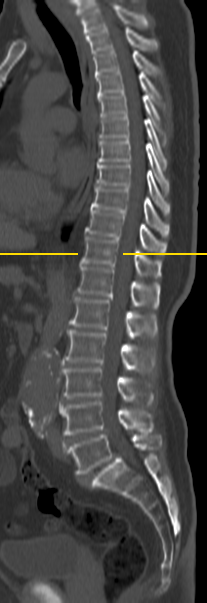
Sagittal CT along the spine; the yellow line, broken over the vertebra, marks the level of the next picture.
Level: T11.
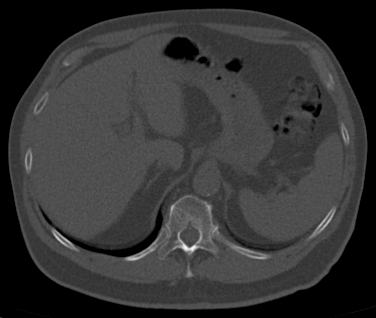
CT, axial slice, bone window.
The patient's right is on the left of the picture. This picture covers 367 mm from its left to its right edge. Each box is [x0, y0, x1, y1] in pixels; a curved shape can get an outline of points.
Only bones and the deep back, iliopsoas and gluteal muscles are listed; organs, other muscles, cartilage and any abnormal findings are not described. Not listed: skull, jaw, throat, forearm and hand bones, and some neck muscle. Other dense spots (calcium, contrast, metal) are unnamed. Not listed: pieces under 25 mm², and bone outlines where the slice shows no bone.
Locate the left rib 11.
Outline 215,226 217,226 220,235 232,244 250,251 269,254 270,257 262,259 237,252 213,237 212,232.
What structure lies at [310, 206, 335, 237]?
Left rib 10.
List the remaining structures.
Right rib 9: [25, 148, 32, 171]
Left rib 8: [327, 74, 333, 87]
Part of T10: [187, 266, 190, 276]
T11: [157, 195, 216, 259]
Left rib 9: [341, 123, 347, 142]
Right rib 11: outline 163,228 167,237 157,248 132,261 122,259 146,249 156,240
Right rib 8: [34, 91, 47, 113]
Right paraspinal muscles: [114, 255, 183, 279]
Right rib 10: [51, 228, 76, 250]
Left paraspinal muscles: [196, 252, 269, 281]